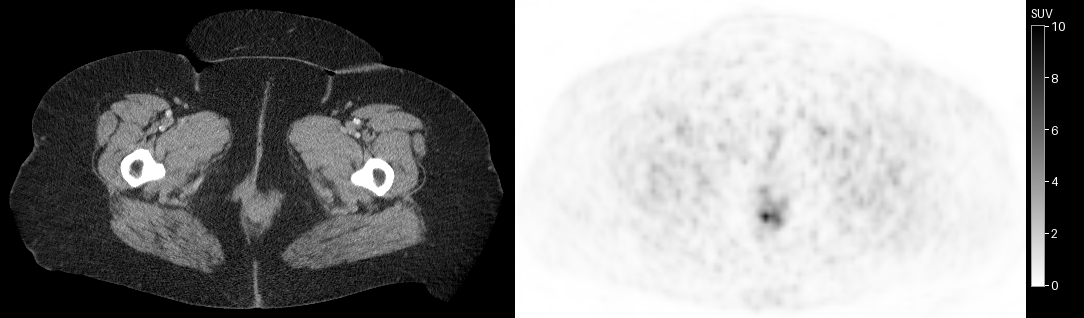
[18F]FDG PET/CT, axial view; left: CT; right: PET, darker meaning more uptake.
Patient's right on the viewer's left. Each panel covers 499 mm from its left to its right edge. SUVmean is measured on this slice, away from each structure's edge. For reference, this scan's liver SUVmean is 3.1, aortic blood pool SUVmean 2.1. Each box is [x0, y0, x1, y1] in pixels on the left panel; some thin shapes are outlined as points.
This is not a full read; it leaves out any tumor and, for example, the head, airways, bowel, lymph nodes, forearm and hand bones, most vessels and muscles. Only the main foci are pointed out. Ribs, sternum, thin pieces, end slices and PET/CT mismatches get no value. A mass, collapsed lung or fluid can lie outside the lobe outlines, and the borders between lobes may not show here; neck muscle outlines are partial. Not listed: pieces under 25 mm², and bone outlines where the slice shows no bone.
Level of the upper thighs, below the pelvic bones.
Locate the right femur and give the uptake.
At [121, 149, 164, 186]; mean SUV 1.4.
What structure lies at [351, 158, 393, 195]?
Left femur, mean SUV 1.6.
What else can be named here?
Right gluteus maximus: [113, 199, 219, 266]; mean SUV 0.8
Left gluteus maximus: [288, 204, 418, 268]; mean SUV 0.8
There is a focus of increased uptake in the region below the hip bones, near the midline (SUV up to 9.0 here), at [246, 212, 264, 222].